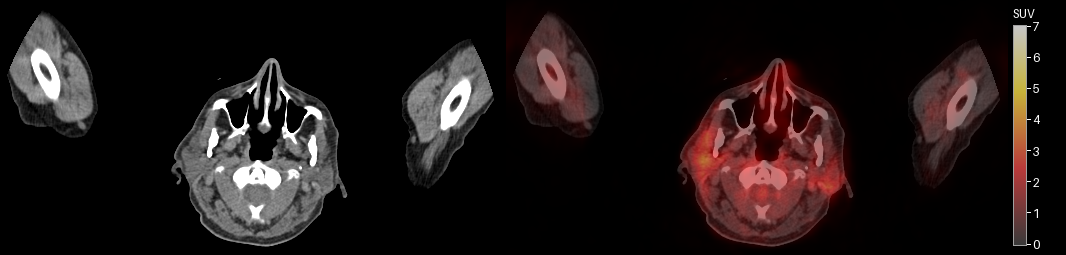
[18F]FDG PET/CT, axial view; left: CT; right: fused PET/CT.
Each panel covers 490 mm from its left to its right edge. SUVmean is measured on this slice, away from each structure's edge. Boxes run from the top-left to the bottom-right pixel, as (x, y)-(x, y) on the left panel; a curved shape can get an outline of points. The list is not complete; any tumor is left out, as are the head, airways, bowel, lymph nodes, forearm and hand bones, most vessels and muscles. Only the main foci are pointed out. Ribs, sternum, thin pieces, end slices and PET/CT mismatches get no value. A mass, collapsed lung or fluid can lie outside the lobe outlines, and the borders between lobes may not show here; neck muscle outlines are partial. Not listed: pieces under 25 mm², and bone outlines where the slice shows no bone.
Level of the upper cervical spine.
Left humerus (440, 78)-(470, 129): mean SUV 0.8. Right humerus (31, 47)-(59, 100): mean SUV 1.1. Cervical vertebrae (parts of two levels): (255, 161)-(281, 187) and (215, 167)-(222, 172) and (234, 167)-(248, 183) and (239, 168)-(264, 187) and (288, 170)-(299, 178) and (251, 205)-(261, 218).
There is a focus of increased uptake at the level of the upper neck, far right of the midline (SUV up to 3.6 here), at (193, 155)-(203, 166).